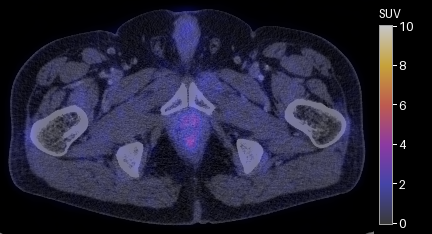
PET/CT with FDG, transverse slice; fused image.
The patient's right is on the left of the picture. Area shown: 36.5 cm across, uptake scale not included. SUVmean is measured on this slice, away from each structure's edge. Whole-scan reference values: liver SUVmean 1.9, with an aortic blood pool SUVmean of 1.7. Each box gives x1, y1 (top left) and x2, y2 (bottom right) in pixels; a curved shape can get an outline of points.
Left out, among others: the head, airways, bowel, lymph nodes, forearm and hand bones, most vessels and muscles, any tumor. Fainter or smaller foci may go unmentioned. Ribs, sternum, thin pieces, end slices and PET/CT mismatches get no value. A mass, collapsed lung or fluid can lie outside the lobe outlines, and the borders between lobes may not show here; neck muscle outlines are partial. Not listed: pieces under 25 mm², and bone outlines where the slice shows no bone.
Pelvic level.
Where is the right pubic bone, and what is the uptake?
At x1=161 y1=83 x2=186 y2=114; SUVmean 1.1.
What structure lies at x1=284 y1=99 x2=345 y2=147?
Left femur, SUVmean 0.4.
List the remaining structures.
Right ischium: x1=116 y1=141 x2=143 y2=177; SUVmean 0.8
Left iliopsoas: x1=271 y1=73 x2=300 y2=97; SUVmean 0.8
Right iliopsoas: x1=71 y1=81 x2=96 y2=106; SUVmean 1.1
Right femur: x1=30 y1=105 x2=88 y2=155; SUVmean 0.5
Right gluteus maximus: x1=30 y1=153 x2=175 y2=206; SUVmean 0.6
Left ischium: x1=236 y1=138 x2=263 y2=172; SUVmean 0.9
Left pubic bone: x1=188 y1=81 x2=213 y2=114; SUVmean 1.1
Left gluteus maximus: x1=211 y1=150 x2=341 y2=203; SUVmean 0.5